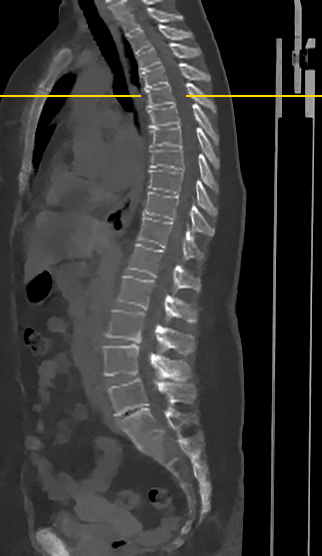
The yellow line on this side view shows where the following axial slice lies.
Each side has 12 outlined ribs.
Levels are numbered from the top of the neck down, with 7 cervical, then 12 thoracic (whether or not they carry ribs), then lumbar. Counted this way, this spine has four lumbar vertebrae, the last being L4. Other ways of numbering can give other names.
The line crosses the T5 vertebral body.
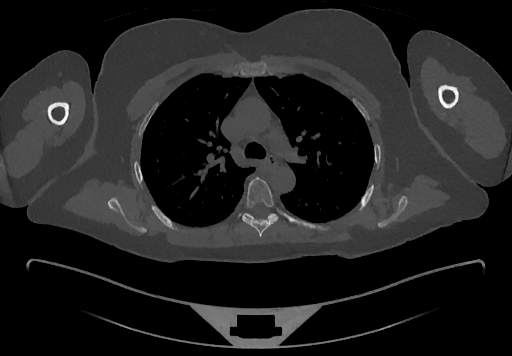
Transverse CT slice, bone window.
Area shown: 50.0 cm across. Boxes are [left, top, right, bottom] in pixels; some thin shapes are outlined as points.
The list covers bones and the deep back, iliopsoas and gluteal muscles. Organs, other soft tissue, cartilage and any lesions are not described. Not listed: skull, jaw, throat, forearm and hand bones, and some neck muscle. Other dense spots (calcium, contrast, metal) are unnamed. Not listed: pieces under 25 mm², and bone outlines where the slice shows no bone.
T5 vertebra at [244, 179, 274, 207] and [242, 217, 277, 236]. Part of T6 at [267, 214, 275, 219] and [244, 214, 252, 219]. Left 3rd rib at [354, 100, 370, 119]. The left 4th rib is at [374, 144, 380, 168]. Left 5th rib at [360, 184, 373, 210]. The left 6th rib is at [276, 208, 314, 228]. Right 3rd rib: [138, 103, 157, 136]. The right 4th rib is at [134, 161, 142, 188]. Right 5th rib at [152, 206, 177, 230]. Sternum: [237, 62, 268, 75]. Left humerus: [439, 83, 460, 107]. Right humerus at [46, 100, 68, 124]. Left scapula: [379, 197, 407, 227]. The right scapula is at [107, 199, 145, 233]. Left deep back muscles at [266, 223, 299, 240]. Right deep back muscles at [223, 224, 256, 242].